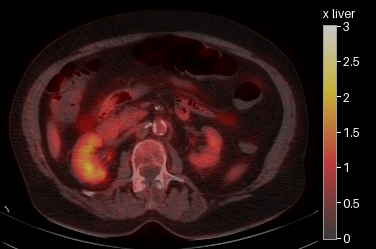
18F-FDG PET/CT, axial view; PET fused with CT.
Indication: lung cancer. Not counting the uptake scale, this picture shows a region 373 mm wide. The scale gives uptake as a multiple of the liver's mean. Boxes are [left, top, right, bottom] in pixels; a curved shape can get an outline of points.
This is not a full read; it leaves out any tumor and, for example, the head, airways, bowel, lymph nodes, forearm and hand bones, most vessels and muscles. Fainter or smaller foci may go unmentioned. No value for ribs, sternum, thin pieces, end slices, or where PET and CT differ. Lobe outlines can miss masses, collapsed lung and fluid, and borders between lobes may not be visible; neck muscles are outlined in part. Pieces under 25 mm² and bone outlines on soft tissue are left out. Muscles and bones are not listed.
Abdomen.
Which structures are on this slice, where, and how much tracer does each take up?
[{"structure": "left kidney", "location": "[189, 126, 221, 167]", "uptake": "mean uptake 1.0 times the liver's"}, {"structure": "right kidney", "location": "[71, 132, 106, 182]", "uptake": "mean uptake 1.4 times the liver's"}, {"structure": "liver", "location": "[46, 123, 60, 158]", "uptake": "here 0.8 times the whole liver's mean"}, {"structure": "pancreas", "location": "[116, 107, 139, 127]", "uptake": "mean uptake 0.7 times the liver's"}, {"structure": "spleen", "location": "[228, 165, 243, 179]"}, {"structure": "aorta", "location": "[151, 118, 166, 134]"}, {"structure": "inferior vena cava", "location": "[130, 127, 136, 131]"}]